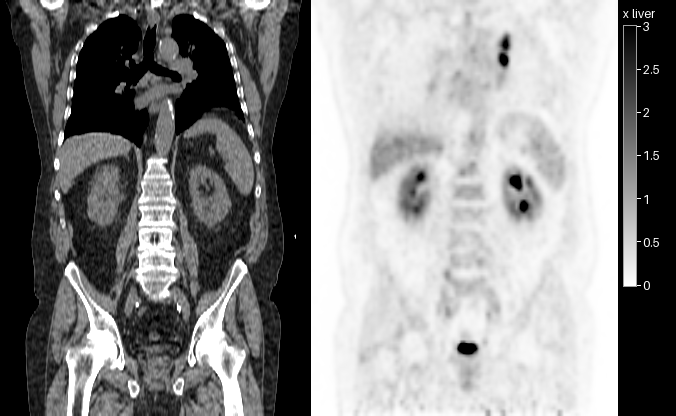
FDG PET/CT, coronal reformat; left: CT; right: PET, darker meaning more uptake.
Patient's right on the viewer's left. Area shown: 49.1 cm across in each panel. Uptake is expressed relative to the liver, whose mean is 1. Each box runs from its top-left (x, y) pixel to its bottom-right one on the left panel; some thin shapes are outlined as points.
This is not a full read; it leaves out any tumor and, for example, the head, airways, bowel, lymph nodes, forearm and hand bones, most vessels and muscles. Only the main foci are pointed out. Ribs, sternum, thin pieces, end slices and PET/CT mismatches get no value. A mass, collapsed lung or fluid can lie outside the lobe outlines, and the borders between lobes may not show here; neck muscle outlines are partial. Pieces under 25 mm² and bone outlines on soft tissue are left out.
The plane lies in the middle of the trunk.
Right adrenal gland: (121, 153) to (129, 159). Urinary bladder: (147, 347) to (160, 349). Left kidney (189, 166) to (231, 227): mean uptake 1.5 times the liver's. The right kidney is at (87, 166) to (119, 224), mean uptake 1.7 times the liver's. The liver is at (59, 131) to (130, 193), here 1.1 times the whole liver's mean. Left lower lobe, (176, 81) to (243, 133), mean uptake 0.3 times the liver's. Right lower lobe, (64, 78) to (147, 146), mean uptake 0.4 times the liver's. Left upper lobe, (173, 16) to (233, 83), mean uptake 0.3 times the liver's. Right upper lobe (74, 16) to (141, 90): mean uptake 0.3 times the liver's. Spleen outline (206, 116) (208, 119) (220, 119) (221, 122) (229, 125) (231, 130) (237, 134) (239, 140) (242, 141) (245, 149) (248, 150) (250, 162) (253, 166) (253, 184) (250, 188) (250, 193) (240, 193) (237, 185) (234, 184) (230, 175) (225, 171) (224, 166) (228, 162) (227, 156) (221, 155) (216, 149) (214, 133) (196, 133) (195, 137) (184, 137) (185, 131) (194, 122) (199, 122) (200, 119) (205, 119): mean uptake 0.7 times the liver's. Left atrium: (148, 91) to (160, 99). The aorta is at (155, 97) to (175, 155) and (160, 38) to (177, 62), mean uptake 0.8 times the liver's. Left iliac vein, (171, 288) to (189, 321), mean uptake 0.8 times the liver's. Right iliac vein, (125, 288) to (136, 315), mean uptake 0.7 times the liver's. The pulmonary artery is at (171, 59) to (195, 77), mean uptake 0.8 times the liver's. Left gluteus medius, (237, 275) to (258, 340), mean uptake 0.4 times the liver's. Right gluteus medius, (51, 278) to (74, 352), mean uptake 0.4 times the liver's. Left gluteus minimus (224, 297) to (239, 343): mean uptake 0.3 times the liver's. Right gluteus minimus, (69, 294) to (88, 343), mean uptake 0.4 times the liver's. The left psoas is at (177, 206) to (196, 293), mean uptake 0.3 times the liver's. Left iliopsoas outline (225, 275) (228, 275) (227, 287) (221, 296) (212, 303) (212, 306) (199, 315) (197, 312) (199, 300) (207, 291) (216, 291): mean uptake 0.3 times the liver's. The right psoas is at (116, 203) to (136, 293), mean uptake 0.3 times the liver's. The right iliopsoas is at (85, 282) to (115, 312), mean uptake 0.3 times the liver's. Left ilium and acetabulum, outline (236, 260) (241, 260) (244, 263) (246, 271) (242, 275) (241, 281) (231, 291) (225, 303) (221, 322) (223, 337) (210, 337) (203, 346) (199, 346) (196, 352) (193, 353) (198, 362) (189, 365) (188, 353) (196, 322) (213, 306) (216, 300) (220, 299) (226, 290), mean uptake 0.4 times the liver's. Left inferior pubic (ischiopubic) ramus and ischium, (173, 378) to (183, 393), mean uptake 0.3 times the liver's. Right ilium and acetabulum, outline (69, 263) (74, 263) (76, 266) (81, 284) (88, 296) (97, 303) (101, 310) (105, 310) (107, 315) (115, 322) (123, 353) (124, 365) (122, 368) (118, 368) (117, 365) (113, 368) (115, 353) (111, 346) (103, 343) (102, 340) (97, 340) (95, 343) (91, 337) (88, 337) (91, 328) (86, 307) (80, 294) (70, 284) (69, 278) (65, 274) (65, 269), mean uptake 0.5 times the liver's. Right inferior pubic (ischiopubic) ramus and ischium at (128, 382) to (138, 396). Left femur (196, 335) to (244, 415): mean uptake 0.2 times the liver's. Right femur (66, 338) to (116, 415): mean uptake 0.3 times the liver's. The left humerus is at (245, 0) to (269, 8), mean uptake 0.2 times the liver's. The right humerus is at (40, 0) to (63, 8), mean uptake 0.2 times the liver's. Vertebrae (parts of 7 levels), (151, 0) to (162, 5) and (144, 160) to (168, 177) and (138, 181) to (174, 202) and (139, 206) to (173, 224) and (138, 228) to (171, 249) and (136, 250) to (176, 271) and (137, 275) to (174, 296), mean uptake 0.8 times the liver's. The right ribs are at (107, 13) to (117, 18) and (86, 25) to (96, 33) and (76, 44) to (82, 49) and (71, 56) to (76, 65) and (70, 72) to (74, 80) and (67, 88) to (72, 99) and (64, 109) to (69, 118) and (59, 131) to (63, 146) and (54, 160) to (58, 168) and (55, 191) to (58, 199) and (61, 219) to (63, 227). Left ribs: (194, 13) to (206, 21) and (214, 28) to (223, 37) and (226, 44) to (232, 52) and (231, 59) to (236, 68) and (234, 75) to (239, 80) and (237, 88) to (242, 96) and (241, 103) to (247, 115) and (248, 125) to (253, 137) and (255, 153) to (259, 162) and (256, 188) to (260, 196).
On PET there is increased uptake at (198, 175) to (211, 190), (208, 200) to (217, 212) and (217, 181) to (218, 184), in or next to the left kidney (brightest of these: peak over 3 x liver, where the scale ends). Increased uptake in or close to the right kidney lies at (99, 188) to (103, 196), (101, 203) to (110, 212) and (104, 172) to (113, 184); highest among them: peak over 3 x liver, where the scale ends.
A focus of increased uptake lies in the left lung field, in or next to the left upper lobe, at (187, 34) to (198, 68); peak over 3 x liver, where the scale ends.